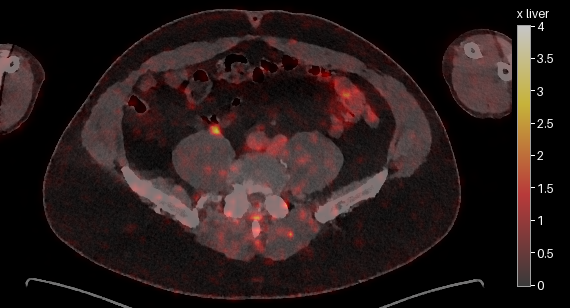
FDG PET/CT, axial view; PET fused with CT.
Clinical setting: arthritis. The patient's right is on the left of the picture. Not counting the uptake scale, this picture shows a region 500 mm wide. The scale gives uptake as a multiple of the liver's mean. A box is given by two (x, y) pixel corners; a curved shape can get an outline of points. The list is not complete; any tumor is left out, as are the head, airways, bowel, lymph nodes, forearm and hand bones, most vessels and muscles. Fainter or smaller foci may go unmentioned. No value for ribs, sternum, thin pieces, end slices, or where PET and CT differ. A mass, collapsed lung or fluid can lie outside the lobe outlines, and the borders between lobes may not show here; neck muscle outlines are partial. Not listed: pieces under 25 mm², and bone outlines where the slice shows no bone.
Lower abdomen, at the iliac crests.
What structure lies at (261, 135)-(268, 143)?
Left common iliac artery.
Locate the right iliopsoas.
At (151, 176)-(183, 195).
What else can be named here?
Right psoas: (174, 132)-(231, 188); mean uptake 0.2 times the liver's
Vertebrae (parts of two levels): outline (250, 180) (271, 191) (244, 194) (246, 203) (238, 204) (234, 216) (224, 214) (226, 203) (223, 199) (198, 206) (202, 197) (218, 195) (223, 198) (235, 191) (233, 183) and (265, 195)-(287, 217) and (235, 203)-(246, 217) and (267, 203)-(278, 216) and (252, 221)-(258, 234); mean uptake 0.5 times the liver's
Left psoas: (283, 133)-(339, 189); mean uptake 0.2 times the liver's
Right deep back muscles: (201, 212)-(251, 255); mean uptake 0.4 times the liver's
Left ilium: outline (384, 169) (387, 169) (386, 179) (374, 197) (353, 203) (327, 222) (319, 223) (315, 219) (319, 207) (357, 191); mean uptake 0.2 times the liver's
Right gluteus medius: (141, 199)-(148, 205)
Right ilium: outline (123, 166) (150, 188) (174, 197) (194, 211) (197, 225) (184, 225) (174, 214) (162, 208) (156, 211) (155, 204) (148, 197) (127, 185) (121, 171); mean uptake 0.3 times the liver's
Left deep back muscles: (264, 212)-(314, 255); mean uptake 0.3 times the liver's
There is also increased uptake at (212, 127)-(219, 133) (peak uptake 3.1 times the liver's mean), outside the named organs.